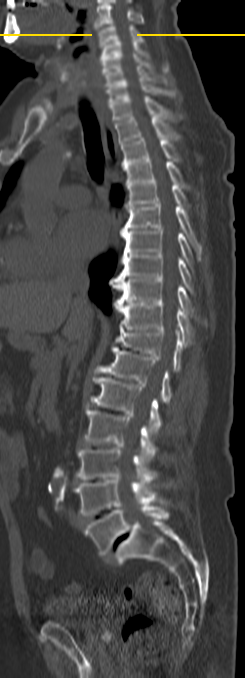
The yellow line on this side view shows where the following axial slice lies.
The line runs through the body of C3.
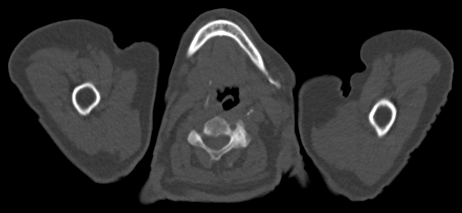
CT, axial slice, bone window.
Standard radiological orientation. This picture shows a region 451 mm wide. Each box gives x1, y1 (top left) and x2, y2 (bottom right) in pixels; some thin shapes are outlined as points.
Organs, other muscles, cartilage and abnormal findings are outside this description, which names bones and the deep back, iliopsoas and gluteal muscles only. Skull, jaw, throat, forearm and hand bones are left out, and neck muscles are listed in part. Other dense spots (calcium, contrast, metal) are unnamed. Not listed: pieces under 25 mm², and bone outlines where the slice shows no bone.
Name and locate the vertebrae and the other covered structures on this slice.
| Structure | Location |
|---|---|
| C3 | x1=190 y1=116 x2=250 y2=160 |
| part of C4 | x1=188 y1=130 x2=198 y2=141 |
| left humerus | x1=369 y1=97 x2=396 y2=136 |
| right humerus | x1=72 y1=80 x2=100 y2=115 |